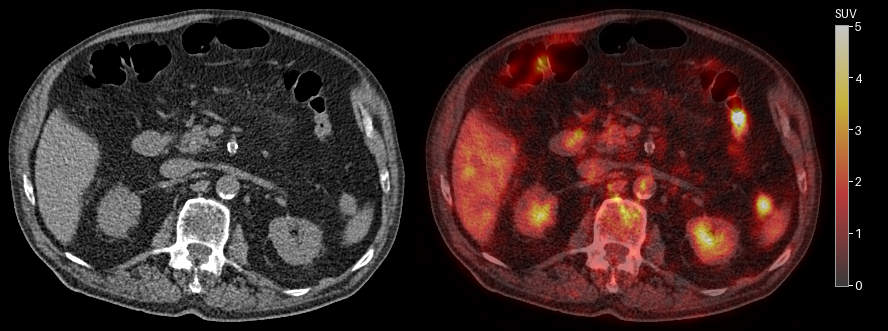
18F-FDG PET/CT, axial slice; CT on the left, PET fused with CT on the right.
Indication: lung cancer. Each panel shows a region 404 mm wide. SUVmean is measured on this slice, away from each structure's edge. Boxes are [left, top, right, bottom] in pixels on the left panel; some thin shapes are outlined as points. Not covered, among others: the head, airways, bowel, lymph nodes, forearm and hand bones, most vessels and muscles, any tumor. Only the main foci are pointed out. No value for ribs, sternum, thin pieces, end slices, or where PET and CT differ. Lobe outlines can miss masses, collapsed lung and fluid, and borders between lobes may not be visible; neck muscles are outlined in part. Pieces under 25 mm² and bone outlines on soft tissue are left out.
The slice passes through the abdomen.
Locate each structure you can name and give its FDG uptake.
Left kidney, [268, 216, 321, 264], mean SUV 2.4, above the liver. The right kidney is at [96, 182, 140, 237], mean SUV 2.1, similar to the liver. Liver [34, 110, 100, 243]: mean SUV 2.0. Pancreas, [178, 125, 213, 152], mean SUV 1.5, below the liver. The spleen is at [345, 208, 372, 243]. The aorta is at [216, 174, 240, 198], mean SUV 2.1, similar to the liver. IVC [161, 158, 193, 177]: mean SUV 1.6, below the liver. Left paraspinal muscles, [205, 273, 275, 309], mean SUV 0.8. The right paraspinal muscles are at [111, 264, 186, 300], mean SUV 0.7. Left psoas muscle: [233, 227, 244, 260]. Right psoas muscle: [156, 221, 169, 244]. Vertebrae (parts of two levels), [153, 196, 241, 274] and [201, 259, 211, 270] and [178, 260, 190, 267] and [190, 279, 200, 290], mean SUV 2.0. Right ribs: [24, 174, 33, 201] and [65, 253, 87, 266]. Left ribs: [381, 171, 389, 189] and [353, 248, 372, 269] and [287, 288, 309, 294].
Increased uptake in or close to the left kidney lies at [283, 231, 294, 244]; SUV up to 4.8 here.
Further areas of uptake in the abdomen or pelvis: [315, 110, 327, 127] and [343, 200, 350, 209]; brightest of these: peak above the display maximum of SUV 5.